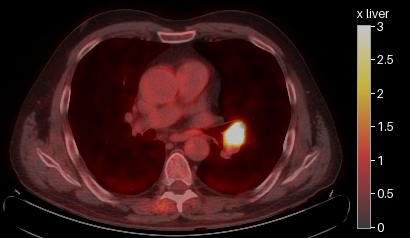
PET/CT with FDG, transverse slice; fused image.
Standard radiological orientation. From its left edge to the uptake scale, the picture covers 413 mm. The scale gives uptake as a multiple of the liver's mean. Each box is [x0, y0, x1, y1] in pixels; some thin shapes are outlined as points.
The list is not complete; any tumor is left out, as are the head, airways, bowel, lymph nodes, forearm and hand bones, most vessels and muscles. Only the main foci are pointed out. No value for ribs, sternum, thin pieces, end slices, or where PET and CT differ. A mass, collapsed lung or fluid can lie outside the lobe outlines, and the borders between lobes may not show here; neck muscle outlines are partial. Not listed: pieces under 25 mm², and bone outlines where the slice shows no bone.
The slice passes through the chest.
Left lower lobe [197, 143, 280, 185]: mean uptake 0.3 times the liver's. Right lower lobe [102, 139, 164, 185]: mean uptake 0.4 times the liver's. The left upper lobe is at [195, 39, 289, 146], mean uptake 0.2 times the liver's. Right upper lobe, [69, 39, 167, 171], mean uptake 0.3 times the liver's. Aorta [140, 69, 176, 102] and [184, 137, 208, 160]: mean uptake 0.8 times the liver's. Pulmonary artery, [177, 62, 206, 101] and [137, 103, 180, 128] and [229, 134, 238, 147], mean uptake 0.8 times the liver's. The left deep back muscles are at [185, 200, 216, 215], mean uptake 0.5 times the liver's. The right deep back muscles are at [137, 200, 175, 216], mean uptake 0.9 times the liver's. Left scapula at outline 316,151 317,155 306,167 300,170 291,180 283,183 303,163 308,155. The right scapula is at outline 37,149 55,161 66,174 79,184 70,182 55,167 47,165 39,156. Sternum at [158, 30, 196, 43]. The vertebrae (parts of two levels) are at [165, 153, 191, 184] and [160, 191, 195, 202] and [177, 203, 181, 211], mean uptake 0.8 times the liver's. Right ribs at [78, 41, 96, 58] and [60, 88, 69, 112] and [66, 137, 78, 161] and outline 83,178 89,185 92,183 92,180 110,195 110,200 115,202 100,199 88,187. The left ribs are at [253, 39, 274, 53] and [287, 82, 295, 103] and [283, 131, 294, 155] and outline 273,173 279,174 271,187 258,198 250,201 257,194 255,191 256,188.
There is a focus of increased uptake in the left lung field, in or next to the left upper lobe (peak over 3 x liver, where the scale ends), at [223, 120, 246, 148].